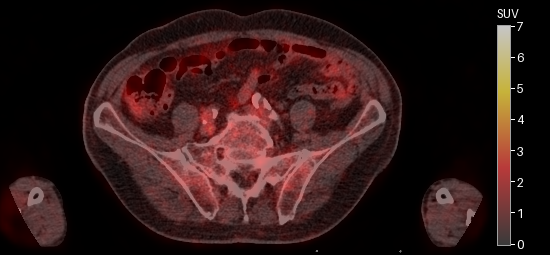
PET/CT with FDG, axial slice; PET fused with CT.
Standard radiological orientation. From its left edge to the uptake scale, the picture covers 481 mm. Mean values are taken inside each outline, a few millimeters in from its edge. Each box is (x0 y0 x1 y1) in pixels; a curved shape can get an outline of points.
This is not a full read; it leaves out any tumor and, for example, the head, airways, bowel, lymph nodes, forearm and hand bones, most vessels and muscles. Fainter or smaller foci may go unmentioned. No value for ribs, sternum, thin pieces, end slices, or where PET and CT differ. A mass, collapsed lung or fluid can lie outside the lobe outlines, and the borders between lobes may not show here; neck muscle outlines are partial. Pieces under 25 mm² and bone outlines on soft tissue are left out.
Pelvis.
On this slice:
- Left iliac artery: (252 95 279 120)
- Right iliac artery: (201 105 217 123)
- Left iliac vein: (246 105 274 131)
- Right iliac vein: (200 121 214 135)
- Left deep back muscles: (250 196 272 223); SUVmean about 0.7
- Right deep back muscles: (218 196 239 221); SUVmean about 0.8
- Left gluteus maximus: (301 190 332 214); SUVmean about 0.6
- Right gluteus maximus: outline 133,176 188,202 194,213 192,220 178,220 161,211 138,188; SUVmean about 0.7
- Left gluteus medius: outline 372,129 379,129 379,137 331,186 312,188 313,178 330,156; SUVmean about 0.6
- Right gluteus medius: outline 101,132 115,136 148,156 175,179 177,188 161,188 139,174 110,148 99,134; SUVmean about 0.7
- Left psoas: (290 101 314 134); SUVmean about 0.8
- Left iliacus: outline 358,110 360,112 356,123 339,140 319,148 307,146 307,141 313,136 342,129; SUVmean about 0.8
- Right iliopsoas: outline 178,105 192,107 199,115 199,123 177,148 156,148 139,138 127,124 131,122 150,135 172,138 176,134 173,110; SUVmean about 0.7
- Left ilium: outline 370,99 376,99 382,105 383,121 333,149 309,178 292,218 280,223 276,204 284,181 300,163 303,150 319,152 339,142 355,126; SUVmean about 1.2
- Right ilium: outline 106,101 136,138 159,152 179,149 185,160 205,175 215,199 217,211 214,217 201,214 180,182 151,152 96,126 93,113; SUVmean about 1.2
- Sacrum: (183 117 301 211); SUVmean about 1.5